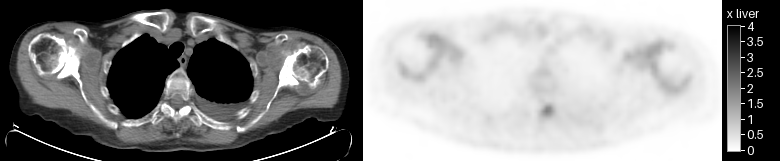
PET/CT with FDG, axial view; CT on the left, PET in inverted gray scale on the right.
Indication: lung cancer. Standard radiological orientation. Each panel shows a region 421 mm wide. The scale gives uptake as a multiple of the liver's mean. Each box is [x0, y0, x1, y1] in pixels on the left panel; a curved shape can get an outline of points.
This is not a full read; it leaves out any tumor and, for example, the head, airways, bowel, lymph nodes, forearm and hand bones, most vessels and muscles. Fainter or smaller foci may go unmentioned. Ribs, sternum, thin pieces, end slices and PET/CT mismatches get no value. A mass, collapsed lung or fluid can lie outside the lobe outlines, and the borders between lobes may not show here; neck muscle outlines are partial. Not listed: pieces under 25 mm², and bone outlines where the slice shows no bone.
Chest.
Left upper lobe, [187, 40, 251, 103], mean uptake 0.3 times the liver's. The right upper lobe is at [108, 34, 178, 117], mean uptake 0.2 times the liver's. The left deep back muscles are at [180, 118, 199, 133], mean uptake 0.5 times the liver's. The right deep back muscles are at [153, 118, 173, 134], mean uptake 0.4 times the liver's. Left clavicle [190, 16, 217, 33]: mean uptake 0.3 times the liver's. The right clavicle is at [133, 13, 168, 29], mean uptake 0.3 times the liver's. Left humerus, [288, 46, 327, 85], mean uptake 0.4 times the liver's. The right humerus is at [29, 35, 67, 74], mean uptake 0.3 times the liver's. Left scapula, outline 278,36 281,39 286,37 280,42 280,46 287,55 288,68 298,82 282,85 265,113 249,127 239,130 237,126 245,126 262,112 277,89 283,62 277,48, mean uptake 0.5 times the liver's. The right scapula is at outline 68,46 76,47 80,54 78,72 82,90 104,117 116,122 115,127 110,127 99,119 82,96 80,84 75,77 58,76 66,60 and [75, 29, 86, 42], mean uptake 0.9 times the liver's. Vertebrae (parts of three levels) at [168, 69, 188, 85] and [166, 85, 188, 100] and [165, 105, 172, 111] and [180, 107, 189, 111] and [153, 110, 167, 123] and [190, 116, 200, 125]. Right ribs: [122, 35, 138, 46] and [104, 62, 110, 73] and [103, 88, 108, 97] and outline 159,103 159,108 151,119 138,125 124,124 128,120 136,120 148,115 and [110, 105, 118, 114]. The left ribs are at [218, 37, 234, 47] and [250, 64, 256, 76] and [250, 91, 257, 101] and [193, 106, 227, 128] and [238, 110, 247, 118].